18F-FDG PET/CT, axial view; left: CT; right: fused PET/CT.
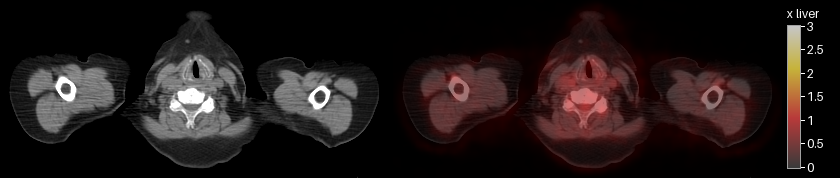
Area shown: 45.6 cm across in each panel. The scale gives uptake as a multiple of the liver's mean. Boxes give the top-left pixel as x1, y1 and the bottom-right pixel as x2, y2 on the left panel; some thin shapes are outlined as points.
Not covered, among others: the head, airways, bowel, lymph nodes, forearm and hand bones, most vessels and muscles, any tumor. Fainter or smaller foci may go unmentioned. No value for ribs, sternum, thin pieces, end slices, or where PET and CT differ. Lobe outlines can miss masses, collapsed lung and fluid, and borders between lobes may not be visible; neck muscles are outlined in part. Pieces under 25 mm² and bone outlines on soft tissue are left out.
Middle of the neck.
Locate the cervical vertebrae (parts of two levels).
At x1=182 y1=88 x2=203 y2=102 and x1=178 y1=92 x2=182 y2=101 and x1=203 y1=98 x2=212 y2=106 and x1=171 y1=99 x2=178 y2=104 and outline 171,103 179,105 189,114 203,106 213,107 210,111 200,111 195,115 193,125 187,126 186,115 181,110 172,110 170,108.
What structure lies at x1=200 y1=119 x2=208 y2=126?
Left deep back muscles (part).
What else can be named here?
Right humerus: x1=56 y1=77 x2=74 y2=100; mean uptake 0.4 times the liver's
Left humerus: x1=309 y1=86 x2=329 y2=108; mean uptake 0.3 times the liver's